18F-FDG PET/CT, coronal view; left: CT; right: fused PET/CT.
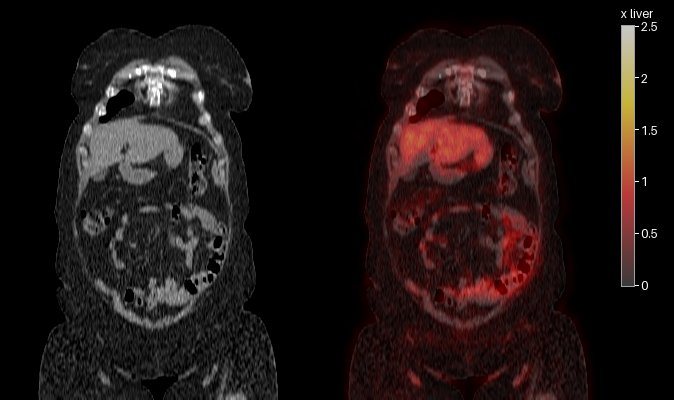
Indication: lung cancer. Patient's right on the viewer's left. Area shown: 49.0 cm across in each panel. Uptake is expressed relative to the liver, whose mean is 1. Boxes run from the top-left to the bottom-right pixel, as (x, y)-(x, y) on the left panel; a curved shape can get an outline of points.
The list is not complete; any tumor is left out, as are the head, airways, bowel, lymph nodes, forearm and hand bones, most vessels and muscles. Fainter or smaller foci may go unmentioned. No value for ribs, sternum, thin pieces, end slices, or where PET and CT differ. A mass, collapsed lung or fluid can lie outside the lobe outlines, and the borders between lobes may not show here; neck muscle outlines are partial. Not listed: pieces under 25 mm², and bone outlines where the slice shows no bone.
The plane lies in the front part of the trunk.
On this slice:
Gallbladder: (93, 166)-(109, 180)
Liver: (89, 119)-(177, 174); here 0.9 times the whole liver's mean
Right middle lobe: outline (120, 91) (132, 94) (132, 102) (124, 102) (118, 111) (112, 112) (107, 121) (100, 121) (101, 116) (107, 115) (107, 103) (111, 97) (116, 97)
Stomach: (119, 162)-(153, 183) and (163, 141)-(183, 168); mean uptake 0.6 times the liver's
Sternum: (144, 66)-(163, 105)
Right ribs: (96, 106)-(101, 111) and (85, 125)-(89, 127)
Left ribs: (198, 94)-(203, 99) and (206, 116)-(209, 121)